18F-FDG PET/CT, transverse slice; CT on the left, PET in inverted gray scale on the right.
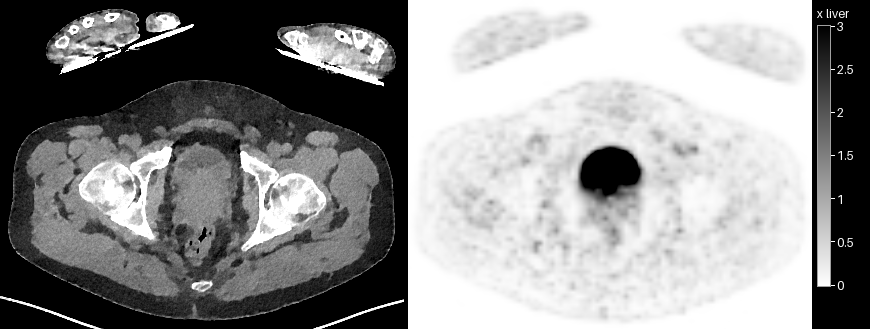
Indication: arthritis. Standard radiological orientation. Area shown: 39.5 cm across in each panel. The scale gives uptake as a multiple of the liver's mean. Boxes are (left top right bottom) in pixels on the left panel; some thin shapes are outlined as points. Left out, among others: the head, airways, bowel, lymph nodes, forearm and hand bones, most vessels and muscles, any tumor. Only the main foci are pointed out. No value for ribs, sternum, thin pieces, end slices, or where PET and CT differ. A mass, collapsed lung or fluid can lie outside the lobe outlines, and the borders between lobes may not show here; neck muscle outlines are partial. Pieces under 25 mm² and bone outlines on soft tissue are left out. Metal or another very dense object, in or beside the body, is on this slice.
The slice passes through the pelvis.
[{"structure": "urinary bladder", "location": "(174 145 229 185)", "uptake": "peak above 3 times the liver's mean, the top of the scale"}, {"structure": "left femoral artery", "location": "(283 143 291 152)"}, {"structure": "right femoral artery", "location": "(118 135 128 143)"}, {"structure": "left femoral vein", "location": "(267 143 282 157)"}, {"structure": "right femoral vein", "location": "(129 135 142 148)"}, {"structure": "left gluteus maximus", "location": "(221 232 363 299)", "uptake": "mean uptake 0.3 times the liver's"}, {"structure": "right gluteus maximus", "location": "(35 216 175 295)", "uptake": "mean uptake 0.2 times the liver's"}, {"structure": "left gluteus medius", "location": "(326 210 354 237)"}, {"structure": "right gluteus medius", "location": "(39 178 68 223)", "uptake": "mean uptake 0.5 times the liver's"}, {"structure": "left gluteus minimus", "location": "(333 186 339 208)"}, {"structure": "right gluteus minimus", "location": "(59 187 86 215)"}, {"structure": "left iliopsoas", "location": "(287 147 322 175)", "uptake": "mean uptake 0.3 times the liver's"}, {"structure": "right iliopsoas", "location": "(87 138 117 155)", "uptake": "mean uptake 0.3 times the liver's"}, {"structure": "left hip bone around the acetabulum", "location": "outline 240,148 278,174 266,191 266,205 292,223 284,233 250,248 245,248 245,244 253,236 259,220 259,188 256,178 240,167", "uptake": "mean uptake 0.5 times the liver's"}, {"structure": "right hip bone around the acetabulum", "location": "outline 165,145 173,146 172,156 166,167 154,170 147,178 144,216 152,236 142,237 111,220 110,212 123,208 141,193 141,183 131,173 131,163", "uptake": "mean uptake 0.5 times the liver's"}, {"structure": "coccyx or lowest sacrum", "location": "(191 280 210 291)"}, {"structure": "left femur", "location": "(270 172 327 225)", "uptake": "mean uptake 0.1 times the liver's"}, {"structure": "right femur", "location": "(78 162 135 214)", "uptake": "mean uptake 0.2 times the liver's"}]
Increased uptake in or close to the urinary bladder lies at (172 146 232 199); peak above 3 times the liver's mean, the top of the scale.